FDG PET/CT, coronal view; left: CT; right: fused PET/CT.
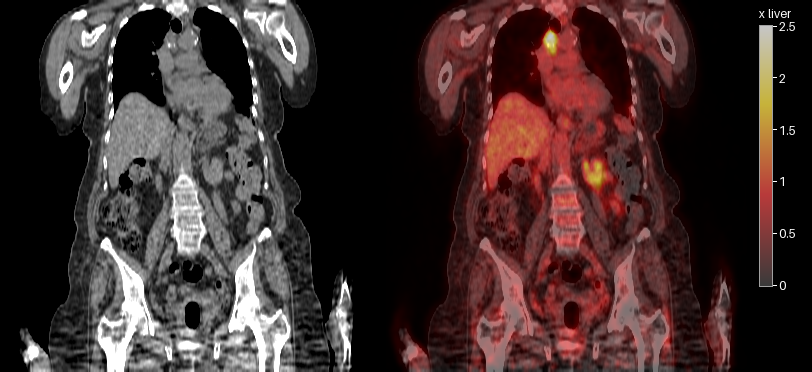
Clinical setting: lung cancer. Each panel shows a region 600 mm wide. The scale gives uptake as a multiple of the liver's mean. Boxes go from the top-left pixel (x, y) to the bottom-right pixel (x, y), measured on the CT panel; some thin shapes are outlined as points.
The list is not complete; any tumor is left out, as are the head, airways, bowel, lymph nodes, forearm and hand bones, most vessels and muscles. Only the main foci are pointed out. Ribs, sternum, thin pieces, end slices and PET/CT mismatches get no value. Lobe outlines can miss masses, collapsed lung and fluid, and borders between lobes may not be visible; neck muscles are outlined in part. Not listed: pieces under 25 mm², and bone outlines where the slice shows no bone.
The plane lies in the middle of the trunk.
[{"structure": "left adrenal", "location": "(196, 141) to (206, 152)"}, {"structure": "left kidney", "location": "(202, 159) to (222, 183)", "uptake": "about 1.4 x liver"}, {"structure": "liver", "location": "(108, 94) to (173, 187)", "uptake": "here 1.0 times the whole liver's mean"}, {"structure": "lower lobe of the left lung", "location": "(237, 100) to (249, 115)"}, {"structure": "lower lobe of the right lung", "location": "(114, 84) to (164, 108)"}, {"structure": "middle lobe of the right lung", "location": "(113, 66) to (161, 90)", "uptake": "about 0.3 x liver"}, {"structure": "upper lobe of the left lung", "location": "(193, 9) to (251, 102)", "uptake": "about 0.2 x liver"}, {"structure": "upper lobe of the right lung", "location": "(113, 9) to (170, 68)", "uptake": "about 0.2 x liver"}, {"structure": "pancreas", "location": "(209, 141) to (220, 146)"}, {"structure": "spleen", "location": "(234, 116) to (254, 130)", "uptake": "about 0.7 x liver"}, {"structure": "stomach with its contents", "location": "(198, 119) to (226, 140)", "uptake": "about 0.5 x liver"}, {"structure": "heart muscle", "location": "outline (209, 75) (217, 75) (218, 78) (221, 78) (225, 87) (228, 88) (231, 97) (230, 105) (225, 109) (225, 112) (216, 115) (215, 118) (201, 118) (196, 106) (199, 109) (203, 109) (204, 113) (212, 113) (213, 109) (218, 109) (225, 99) (225, 94) (219, 84) (213, 83) (212, 80) (206, 80)"}, {"structure": "left atrium", "location": "(172, 75) to (203, 102)", "uptake": "about 0.8 x liver"}, {"structure": "right atrium", "location": "(168, 94) to (178, 105)"}, {"structure": "left ventricle", "location": "(197, 81) to (224, 112)", "uptake": "about 0.7 x liver"}, {"structure": "aorta", "location": "(175, 131) to (190, 168) and (178, 31) to (196, 49)", "uptake": "about 0.8 x liver"}, {"structure": "left iliac vein", "location": "outline (201, 244) (206, 244) (211, 252) (214, 253) (217, 262) (223, 266) (226, 272) (225, 277) (222, 277) (218, 271) (215, 271) (211, 259) (201, 252)"}, {"structure": "right iliac vein", "location": "outline (167, 244) (173, 244) (173, 249) (171, 250) (168, 262) (165, 263) (162, 271) (158, 274) (157, 269) (159, 268) (160, 259) (162, 258)"}, {"structure": "IVC", "location": "(160, 131) to (172, 171) and (171, 103) to (176, 108)"}, {"structure": "pulmonary artery", "location": "(174, 53) to (197, 68)", "uptake": "about 0.8 x liver"}, {"structure": "left gluteus medius", "location": "(259, 238) to (287, 305)", "uptake": "about 0.3 x liver"}, {"structure": "right gluteus medius", "location": "(90, 253) to (108, 324)", "uptake": "about 0.4 x liver"}, {"structure": "left gluteus minimus", "location": "(252, 263) to (271, 308)", "uptake": "about 0.3 x liver"}, {"structure": "right gluteus minimus", "location": "(103, 266) to (123, 318)", "uptake": "about 0.4 x liver"}, {"structure": "left iliopsoas muscle", "location": "outline (201, 194) (205, 194) (213, 212) (225, 228) (229, 247) (228, 258) (232, 259) (234, 253) (244, 244) (251, 244) (250, 252) (247, 253) (244, 262) (241, 263) (237, 271) (231, 271) (229, 259) (223, 258) (212, 243)", "uptake": "about 0.3 x liver"}, {"structure": "right iliopsoas muscle", "location": "outline (163, 206) (165, 206) (167, 216) (165, 237) (147, 277) (145, 280) (141, 280) (136, 272) (126, 265) (121, 253) (127, 253) (132, 259) (136, 259) (137, 263) (145, 262) (149, 234)", "uptake": "about 0.3 x liver"}, {"structure": "left iliac bone and acetabulum", "location": "outline (264, 228) (269, 228) (270, 237) (258, 244) (252, 259) (252, 280) (255, 296) (258, 297) (258, 305) (246, 305) (245, 308) (242, 308) (239, 313) (239, 321) (242, 327) (240, 330) (229, 330) (237, 296) (235, 280) (237, 269) (240, 268) (252, 252) (253, 241) (259, 237)", "uptake": "about 0.5 x liver"}, {"structure": "left ischiopubic ramus", "location": "(213, 344) to (219, 358)"}, {"structure": "right iliac bone and acetabulum", "location": "outline (105, 238) (110, 241) (115, 252) (120, 253) (126, 265) (133, 272) (136, 272) (142, 281) (143, 299) (153, 325) (153, 333) (150, 333) (149, 330) (146, 333) (146, 322) (141, 315) (133, 312) (132, 308) (122, 308) (122, 303) (125, 302) (122, 275) (111, 253) (105, 252) (100, 246)", "uptake": "about 0.5 x liver"}, {"structure": "right ischiopubic ramus", "location": "(165, 347) to (171, 358)"}, {"structure": "left clavicle", "location": "(252, 0) to (258, 2)"}, {"structure": "left femur", "location": "(237, 303) to (289, 371)", "uptake": "about 0.2 x liver"}, {"structure": "right femur", "location": "(97, 306) to (146, 371)", "uptake": "about 0.3 x liver"}, {"structure": "left humerus", "location": "(265, 13) to (296, 65)", "uptake": "about 0.3 x liver"}, {"structure": "right humerus", "location": "(59, 63) to (72, 93)", "uptake": "about 0.3 x liver"}, {"structure": "left scapula", "location": "(245, 9) to (266, 33) and (270, 0) to (284, 5)", "uptake": "about 0.3 x liver"}, {"structure": "right scapula", "location": "(81, 25) to (104, 46) and (73, 13) to (85, 21)", "uptake": "about 0.5 x liver"}, {"structure": "vertebrae (parts of six levels)", "location": "(174, 0) to (182, 5) and (170, 6) to (185, 15) and (174, 175) to (192, 187) and (172, 191) to (199, 208) and (173, 213) to (203, 230) and (175, 231) to (203, 249)", "uptake": "about 0.8 x liver"}, {"structure": "right ribs", "location": "(139, 3) to (153, 12) and (120, 16) to (126, 27) and (111, 38) to (115, 46) and (108, 53) to (112, 65) and (108, 69) to (111, 80) and (108, 91) to (112, 102) and (109, 109) to (113, 118) and (105, 131) to (109, 143) and (103, 156) to (106, 168) and (104, 181) to (106, 190)"}, {"structure": "left ribs", "location": "(209, 3) to (220, 12) and (230, 19) to (236, 27) and (243, 38) to (247, 49) and (248, 59) to (252, 68) and (252, 78) to (255, 87) and (253, 94) to (257, 105) and (252, 106) to (256, 118) and (259, 131) to (263, 140) and (264, 156) to (266, 165) and (264, 181) to (267, 187)"}]
Focal uptake in the chest, near the midline, next to the upper lobe of the right lung, at (165, 31) to (176, 52): peak above the display maximum of 2.5 x liver.